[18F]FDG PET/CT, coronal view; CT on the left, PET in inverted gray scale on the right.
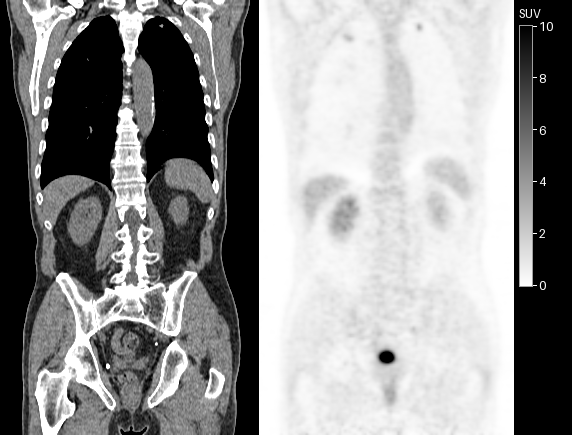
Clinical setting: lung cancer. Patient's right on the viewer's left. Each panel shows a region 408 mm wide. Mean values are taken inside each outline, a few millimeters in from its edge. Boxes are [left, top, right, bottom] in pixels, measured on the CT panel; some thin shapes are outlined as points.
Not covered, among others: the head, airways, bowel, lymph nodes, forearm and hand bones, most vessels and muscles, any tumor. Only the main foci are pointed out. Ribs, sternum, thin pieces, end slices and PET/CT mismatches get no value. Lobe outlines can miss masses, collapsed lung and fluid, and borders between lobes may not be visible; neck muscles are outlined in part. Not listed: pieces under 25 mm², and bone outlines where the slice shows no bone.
The plane lies in the back part of the trunk.
[{"structure": "left kidney", "location": "[169, 197, 187, 222]"}, {"structure": "right kidney", "location": "[68, 197, 101, 243]", "uptake": "SUVmean 3.0"}, {"structure": "liver", "location": "[43, 174, 93, 224]", "uptake": "SUVmean 2.2"}, {"structure": "left lower lobe", "location": "[146, 73, 212, 179]", "uptake": "SUVmean 0.4"}, {"structure": "right lower lobe", "location": "[41, 71, 121, 186]", "uptake": "SUVmean 0.4"}, {"structure": "left upper lobe", "location": "[139, 17, 198, 83]", "uptake": "SUVmean 0.4"}, {"structure": "right upper lobe", "location": "[53, 17, 122, 100]", "uptake": "SUVmean 0.5"}, {"structure": "spleen", "location": "[164, 157, 212, 201]", "uptake": "SUVmean 1.7"}, {"structure": "aorta", "location": "[132, 60, 154, 134]", "uptake": "SUVmean 1.9"}, {"structure": "left gluteus maximus", "location": "[215, 330, 229, 368] and [202, 416, 216, 434]", "uptake": "SUVmean 0.7"}, {"structure": "left gluteus medius", "location": "[184, 281, 220, 361]", "uptake": "SUVmean 0.8"}, {"structure": "right gluteus medius", "location": "[29, 283, 65, 374]", "uptake": "SUVmean 0.8"}, {"structure": "left gluteus minimus", "location": "[188, 349, 192, 350]"}, {"structure": "right gluteus minimus", "location": "outline 69,315 71,315 74,322 74,338 63,359 56,365 45,368 64,344 66,338 65,328", "uptake": "SUVmean 0.8"}, {"structure": "left psoas", "location": "[149, 202, 160, 231]"}, {"structure": "right psoas", "location": "[97, 199, 114, 265]", "uptake": "SUVmean 0.7"}, {"structure": "left hip bone", "location": "[147, 341, 186, 408]", "uptake": "SUVmean 0.7"}, {"structure": "left ilium", "location": "[162, 270, 195, 335]", "uptake": "SUVmean 1.0"}, {"structure": "right ilium, acetabulum and ischium", "location": "outline 59,272 68,274 85,300 90,300 91,298 96,331 88,337 88,342 96,360 100,381 114,401 112,410 109,410 96,391 85,383 76,380 75,369 66,363 66,354 76,340 76,317 66,294 56,280", "uptake": "SUVmean 0.8"}, {"structure": "sacrum", "location": "[92, 283, 166, 331]", "uptake": "SUVmean 1.1"}, {"structure": "left clavicle", "location": "[174, 0, 185, 5]"}, {"structure": "right clavicle", "location": "[68, 0, 82, 8]", "uptake": "SUVmean 0.9"}, {"structure": "left femur", "location": "[204, 367, 223, 398]", "uptake": "SUVmean 0.4"}, {"structure": "right femur", "location": "[35, 362, 77, 434]", "uptake": "SUVmean 0.5"}, {"structure": "left humerus", "location": "[213, 0, 223, 5]"}, {"structure": "right humerus", "location": "[23, 0, 50, 20]", "uptake": "SUVmean 0.4"}, {"structure": "left scapula", "location": "outline 186,0 192,0 194,4 202,0 212,7 209,20 211,22 214,74 209,39 198,22 186,16 182,6 and [214, 77, 219, 108]", "uptake": "SUVmean 0.9"}, {"structure": "right scapula", "location": "outline 68,4 74,7 72,16 56,21 47,39 39,69 38,110 34,115 29,95 29,84 37,36 34,22 32,21 45,17 51,6 64,7", "uptake": "SUVmean 1.0"}, {"structure": "vertebrae (parts of 15 levels)", "location": "[104, 0, 124, 8] and [136, 0, 157, 10] and [119, 13, 140, 29] and [121, 30, 138, 44] and [124, 43, 136, 57] and [124, 58, 134, 70] and [124, 99, 128, 102] and [119, 107, 131, 113] and [117, 114, 136, 128] and [115, 129, 138, 143] and [111, 146, 142, 162] and [113, 163, 145, 181] and [114, 184, 145, 205] and [136, 204, 145, 216] and [118, 206, 126, 220] and [137, 223, 152, 241] and [114, 225, 131, 246] and [111, 244, 131, 263] and [136, 244, 160, 267] and [109, 264, 129, 282] and [136, 266, 159, 282] and [125, 285, 133, 288]", "uptake": "SUVmean 1.6"}, {"structure": "right ribs", "location": "[112, 13, 118, 20] and [78, 22, 88, 31] and [64, 41, 70, 50] and [54, 58, 60, 68] and [47, 77, 54, 87] and [45, 97, 50, 108] and [42, 118, 47, 130] and [39, 139, 44, 153] and [35, 163, 40, 177] and [37, 193, 42, 203] and [45, 219, 50, 228]"}, {"structure": "left ribs", "location": "[142, 15, 149, 20] and [168, 17, 179, 25] and [184, 34, 190, 42] and [193, 54, 199, 65] and [199, 75, 204, 85] and [204, 96, 209, 106] and [205, 112, 210, 125] and [207, 133, 214, 145] and [211, 154, 216, 166] and [212, 180, 217, 192] and [207, 208, 212, 218]"}]
On PET there is increased uptake at [78, 212, 83, 215] and [88, 201, 93, 207], in or next to the right kidney (highest among them: peak SUV 4.8 in this picture).
Further areas of uptake in the abdomen or pelvis: [118, 349, 135, 365]; peak above SUV 10, the top of the scale.